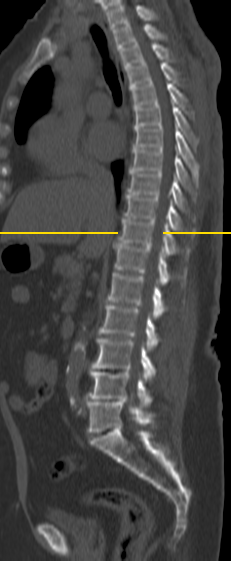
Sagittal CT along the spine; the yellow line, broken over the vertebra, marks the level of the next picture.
The line crosses the T11 vertebral body.
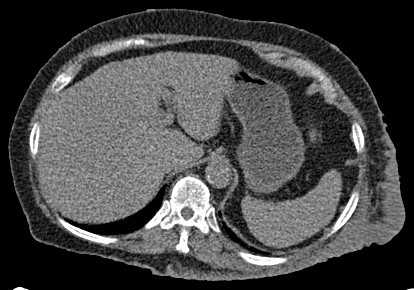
Transverse CT slice, soft-tissue window.
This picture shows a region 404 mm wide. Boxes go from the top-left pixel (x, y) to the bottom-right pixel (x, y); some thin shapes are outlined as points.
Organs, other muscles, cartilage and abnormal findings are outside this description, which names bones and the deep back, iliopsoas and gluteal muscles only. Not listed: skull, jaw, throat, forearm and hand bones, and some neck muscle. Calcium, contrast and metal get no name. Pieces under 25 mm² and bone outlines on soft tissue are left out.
[{"structure": "part of T10", "location": "(177, 231) to (187, 251)"}, {"structure": "T11 vertebra", "location": "(160, 177) to (209, 233)"}, {"structure": "left 8th rib", "location": "(353, 123) to (362, 150)"}, {"structure": "left 9th rib", "location": "(333, 194) to (358, 231)"}, {"structure": "left 10th rib", "location": "(242, 254) to (285, 263)"}, {"structure": "left 11th rib", "location": "(206, 208) to (219, 231)"}, {"structure": "right 8th rib", "location": "(53, 77) to (67, 86)"}, {"structure": "right 9th rib", "location": "(31, 123) to (38, 153)"}, {"structure": "right 10th rib", "location": "outline (59, 218) (89, 234) (115, 240) (100, 242) (99, 240) (80, 236) (66, 228)"}, {"structure": "right 11th rib", "location": "(145, 201) to (169, 228)"}, {"structure": "left deep back muscles", "location": "(190, 232) to (236, 265)"}, {"structure": "right deep back muscles", "location": "(129, 229) to (178, 250)"}]